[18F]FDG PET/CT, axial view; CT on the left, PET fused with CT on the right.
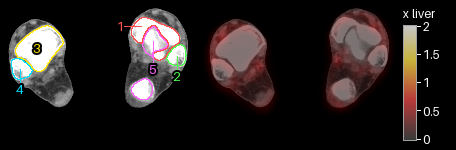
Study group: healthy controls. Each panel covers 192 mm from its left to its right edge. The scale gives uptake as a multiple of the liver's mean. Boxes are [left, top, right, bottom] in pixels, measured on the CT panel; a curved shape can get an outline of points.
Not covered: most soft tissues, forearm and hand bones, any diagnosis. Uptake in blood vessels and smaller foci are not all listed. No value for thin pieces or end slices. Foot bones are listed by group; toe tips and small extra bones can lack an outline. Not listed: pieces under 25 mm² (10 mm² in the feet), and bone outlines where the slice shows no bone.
The slice passes through the ankles or feet.
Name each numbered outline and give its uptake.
1: left tibia, mean uptake 0.1 times the liver's
2: left fibula, mean uptake 0.1 times the liver's
3: right tibia, mean uptake 0.1 times the liver's
4: right fibula, mean uptake 0.2 times the liver's
5: left tarsal bones, mean uptake 0.1 times the liver's